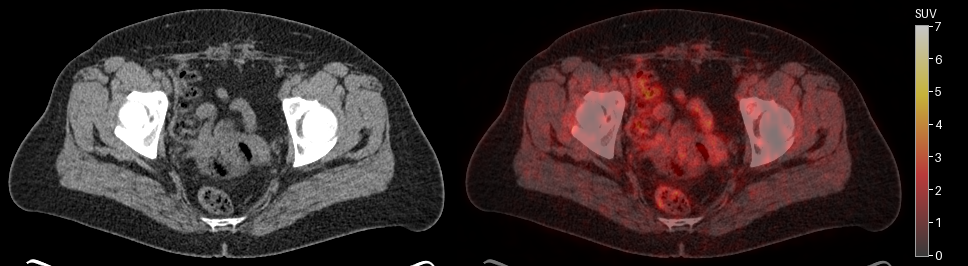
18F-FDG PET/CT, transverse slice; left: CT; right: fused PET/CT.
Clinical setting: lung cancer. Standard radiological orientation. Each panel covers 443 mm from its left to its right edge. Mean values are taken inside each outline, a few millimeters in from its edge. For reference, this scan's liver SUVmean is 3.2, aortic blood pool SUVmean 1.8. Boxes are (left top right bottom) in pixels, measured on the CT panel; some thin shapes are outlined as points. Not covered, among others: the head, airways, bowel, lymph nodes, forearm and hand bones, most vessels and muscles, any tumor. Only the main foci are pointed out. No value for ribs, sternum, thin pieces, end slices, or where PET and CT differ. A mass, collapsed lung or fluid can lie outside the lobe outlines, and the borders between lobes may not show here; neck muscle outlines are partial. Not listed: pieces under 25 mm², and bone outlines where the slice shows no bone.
Pelvis.
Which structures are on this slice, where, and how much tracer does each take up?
Anatomy and uptake:
- Left external iliac or femoral artery: (291 73 301 83)
- Right external iliac or femoral artery: (153 69 161 78)
- Left external iliac or femoral vein: (280 81 292 95)
- Right external iliac or femoral vein: (162 76 170 91)
- Left gluteus maximus: outline 384,150 392,158 392,172 380,188 319,206 273,231 259,232 251,226 254,218 271,201 296,184 311,176 363,163; SUVmean 0.8
- Right gluteus maximus: outline 70,147 94,161 149,179 192,213 195,228 180,231 162,225 127,203 68,185 60,175 59,164 60,156; SUVmean 0.7
- Left gluteus medius: (351 98 383 158); SUVmean 1.0
- Right gluteus medius: (68 89 95 151); SUVmean 1.0
- Left gluteus minimus: (337 98 360 152); SUVmean 1.2
- Right gluteus minimus: (96 107 126 148); SUVmean 1.4
- Left iliopsoas: (294 72 336 98); SUVmean 1.1
- Right iliopsoas: (116 63 156 89); SUVmean 0.9
- Left ilium and acetabulum: (282 96 335 166); SUVmean 1.2
- Right ilium and acetabulum: (117 92 167 158); SUVmean 1.1
- Sacrum: (202 216 243 226)
- Left femur: (303 107 337 142); SUVmean 0.8
- Right femur: (118 104 143 127)